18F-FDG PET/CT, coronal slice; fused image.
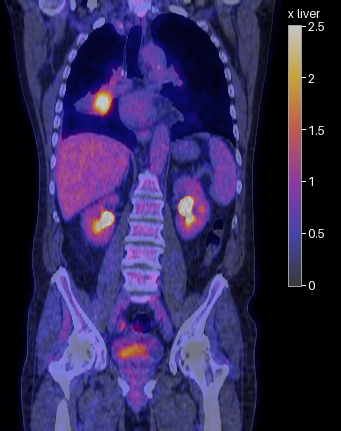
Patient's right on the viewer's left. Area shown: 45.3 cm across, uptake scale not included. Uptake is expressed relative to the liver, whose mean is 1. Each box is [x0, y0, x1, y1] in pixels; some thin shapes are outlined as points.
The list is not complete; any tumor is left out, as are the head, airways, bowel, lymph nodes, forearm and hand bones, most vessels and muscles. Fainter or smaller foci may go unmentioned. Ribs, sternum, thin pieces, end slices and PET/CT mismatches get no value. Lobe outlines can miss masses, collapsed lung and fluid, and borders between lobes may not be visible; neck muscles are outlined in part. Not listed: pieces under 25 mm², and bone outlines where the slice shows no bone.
The plane lies in the middle of the trunk.
Left adrenal at [172, 166, 178, 171]. Right adrenal at [119, 166, 128, 186]. Bladder, [111, 337, 162, 361], up to 1.9 x liver. The left kidney is at [173, 175, 209, 239], about 1.0 x liver. Right kidney, [81, 194, 119, 243], about 1.1 x liver. The liver is at [56, 134, 128, 221], here 1.0 times the whole liver's mean. Lower lobe of the left lung [171, 78, 234, 143]: about 0.3 x liver. Lower lobe of the right lung, [62, 103, 135, 149], about 0.4 x liver. The middle lobe of the right lung is at outline 78,91 90,91 90,93 87,94 86,99 79,99 78,102 75,102 74,105 70,105 69,108 66,108 64,111 64,100 72,100. The upper lobe of the left lung is at [153, 12, 223, 99], about 0.2 x liver. Upper lobe of the right lung, [64, 25, 124, 99], about 0.3 x liver. Spleen, [196, 131, 236, 205], about 0.8 x liver. Stomach with its contents [172, 141, 199, 161]: about 0.6 x liver. Left atrium [120, 91, 154, 124]: about 0.7 x liver. Aorta [150, 125, 168, 174] and [142, 47, 165, 68]: about 0.7 x liver. The left iliac vein is at outline 151,297 157,297 167,315 171,325 169,339 163,339 163,319 149,305, about 0.7 x liver. Right iliac vein, [108, 294, 124, 333], about 0.7 x liver. The portal or splenic vein is at [196, 166, 206, 174]. The pulmonary artery is at [108, 78, 130, 93] and [150, 72, 175, 83], about 0.7 x liver. Left gluteus medius, [217, 287, 239, 355], about 0.3 x liver. Right gluteus medius [36, 287, 58, 358]: about 0.4 x liver. The left gluteus minimus is at [205, 309, 221, 358], about 0.5 x liver. The right gluteus minimus is at [54, 297, 71, 352], about 0.8 x liver. Left iliopsoas muscle, outline 166,209 168,209 173,233 182,256 184,269 183,299 187,300 192,294 198,294 202,287 209,284 209,293 205,302 199,308 196,308 183,324 175,324 163,293 161,280 162,256 166,249 166,240 163,236 163,228 166,224 164,212, about 0.3 x liver. Right iliopsoas muscle outline 125,209 127,209 127,230 124,237 124,255 119,269 119,286 116,290 113,305 105,319 105,324 101,330 96,330 84,309 77,302 76,297 73,296 71,284 72,281 87,297 97,296 98,278 109,246 109,240 116,230 122,212 and [71, 381, 79, 393]: about 0.4 x liver. Left iliac bone and acetabulum, outline 216,275 221,275 227,286 222,287 219,296 212,303 206,315 202,333 208,340 209,346 205,346 204,349 188,349 183,355 177,355 174,359 176,371 173,374 169,368 169,359 174,340 180,328 203,305 209,296 210,284, about 0.4 x liver. Left pubis at [144, 381, 154, 396]. The right iliac bone and acetabulum are at outline 59,269 64,269 66,272 75,302 80,306 104,344 106,364 101,371 95,368 96,359 89,349 83,349 82,346 70,346 68,343 69,337 72,336 75,330 72,315 56,281 53,280 52,283 51,280, about 0.5 x liver. Right pubis: [118, 378, 128, 396]. Sacrum: [131, 297, 148, 302]. Left clavicle at [185, 0, 188, 2]. The right clavicle is at [88, 0, 96, 8]. The left femur is at [179, 347, 228, 430], about 0.3 x liver. Right femur [49, 344, 94, 430]: about 0.3 x liver. Left humerus: [223, 0, 239, 2]. Right humerus, [39, 0, 64, 15], about 0.3 x liver. The right scapula is at [71, 3, 75, 5]. Vertebrae (parts of 8 levels) [128, 0, 152, 11] and [137, 9, 146, 15] and [143, 172, 154, 177] and [133, 178, 161, 199] and [130, 200, 162, 221] and [125, 222, 162, 243] and [122, 244, 162, 268] and [122, 269, 158, 289]: about 0.7 x liver. Right ribs: [93, 19, 103, 27] and [77, 34, 86, 43] and [69, 50, 75, 61] and [63, 69, 69, 77] and [59, 84, 65, 96] and [56, 103, 61, 111] and [54, 119, 59, 127] and [52, 134, 56, 146] and [51, 156, 54, 168] and [49, 181, 53, 193] and [54, 212, 58, 221]. Left ribs at [171, 6, 186, 15] and [198, 22, 206, 30] and [210, 37, 217, 46] and [219, 53, 226, 61] and [224, 69, 230, 80] and [228, 87, 233, 96] and [230, 106, 235, 118] and [233, 125, 238, 136] and [236, 150, 240, 165] and [237, 181, 241, 193] and [233, 215, 237, 221].
On PET there is increased uptake at [178, 197, 193, 224], in or next to the left kidney (peak above the display maximum of 2.5 x liver). On PET there is increased uptake at [95, 212, 113, 230], in or next to the right kidney (peak above the display maximum of 2.5 x liver).
Focal uptake in the chest, right of the midline, next to the lower lobe of the right lung, at [93, 91, 111, 115]: peak above the display maximum of 2.5 x liver.